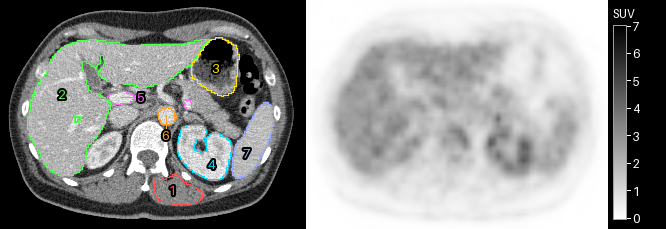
PET/CT with FDG, axial slice; left: CT; right: PET, darker meaning more uptake.
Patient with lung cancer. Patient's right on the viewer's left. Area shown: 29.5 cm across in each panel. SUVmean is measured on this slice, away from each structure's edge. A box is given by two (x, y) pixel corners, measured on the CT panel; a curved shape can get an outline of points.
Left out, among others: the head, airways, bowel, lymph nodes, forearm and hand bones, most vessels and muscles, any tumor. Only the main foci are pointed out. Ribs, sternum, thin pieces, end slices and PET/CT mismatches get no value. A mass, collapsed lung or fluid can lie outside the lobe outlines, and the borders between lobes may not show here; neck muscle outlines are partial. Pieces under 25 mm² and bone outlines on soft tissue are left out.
Abdominal level.
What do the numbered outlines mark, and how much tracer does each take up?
1: left paraspinal muscles, mean SUV 0.7
2: liver, mean SUV 2.7
3: stomach with its contents, mean SUV 0.8, well below the liver
4: left kidney, mean SUV 3.2, above the liver
5: portal or splenic vein
6: aorta, mean SUV 1.9, below the liver
7: spleen, mean SUV 2.3, similar to the liver
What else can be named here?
Left adrenal: (183, 111)-(202, 121)
Gallbladder: (83, 62)-(100, 87)
Right kidney: (87, 133)-(120, 167); mean SUV 2.5, similar to the liver
Pancreas: outline (183, 80) (205, 88) (219, 109) (228, 113) (228, 121) (239, 128) (239, 135) (234, 138) (226, 135) (192, 109) (191, 100) (184, 98) (181, 90); mean SUV 2.0, below the liver
IVC: (109, 105)-(137, 126); mean SUV 1.8, below the liver
Right paraspinal muscles: (84, 173)-(140, 200); mean SUV 0.8
Vertebrae (parts of two levels): (127, 122)-(166, 175) and (135, 165)-(145, 172) and (151, 167)-(159, 173) and (141, 177)-(148, 190); mean SUV 2.8
Right ribs: (35, 68)-(43, 76) and (23, 102)-(28, 115) and (29, 145)-(37, 158) and (104, 170)-(113, 176) and (64, 179)-(77, 184)
Left ribs: (266, 74)-(274, 84) and (274, 107)-(279, 119) and (261, 148)-(270, 163) and (183, 173)-(190, 178) and (215, 185)-(230, 192)
On PET there is increased uptake at (183, 140)-(187, 145), (214, 155)-(221, 162) and (216, 143)-(221, 149), in or next to the left kidney (highest among them: SUV up to 4.6 here).